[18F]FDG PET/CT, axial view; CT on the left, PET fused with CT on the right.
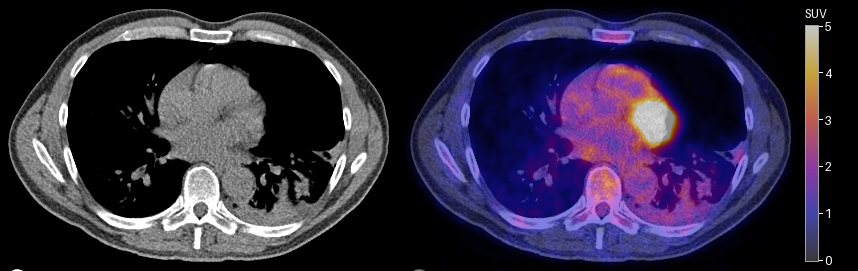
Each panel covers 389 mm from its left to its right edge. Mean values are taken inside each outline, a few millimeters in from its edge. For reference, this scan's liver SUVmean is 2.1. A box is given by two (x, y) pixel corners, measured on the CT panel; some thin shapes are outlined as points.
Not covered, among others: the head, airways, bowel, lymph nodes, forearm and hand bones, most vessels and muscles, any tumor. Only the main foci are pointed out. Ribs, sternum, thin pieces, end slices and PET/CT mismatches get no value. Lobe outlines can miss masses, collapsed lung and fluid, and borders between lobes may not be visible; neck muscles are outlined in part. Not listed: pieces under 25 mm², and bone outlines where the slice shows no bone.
The slice passes through the chest.
[{"structure": "lower lobe of the right lung", "location": "(71, 137)-(188, 217)", "uptake": "mean SUV 1.1, below the liver"}, {"structure": "middle lobe of the right lung", "location": "(67, 40)-(187, 146)", "uptake": "mean SUV 0.6, well below the liver"}, {"structure": "upper lobe of the left lung", "location": "(208, 41)-(343, 149)", "uptake": "mean SUV 0.2, well below the liver"}, {"structure": "upper lobe of the right lung", "location": "(161, 40)-(208, 65)"}, {"structure": "heart muscle", "location": "(232, 99)-(265, 136)", "uptake": "above the display maximum of SUV 5"}, {"structure": "left atrium", "location": "(172, 121)-(236, 159)", "uptake": "mean SUV 2.0, similar to the liver"}, {"structure": "right atrium", "location": "(158, 74)-(185, 116)", "uptake": "mean SUV 2.0, similar to the liver"}, {"structure": "right ventricle", "location": "(204, 67)-(253, 100)", "uptake": "mean SUV 2.4, similar to the liver"}, {"structure": "aorta", "location": "(177, 90)-(214, 122) and (221, 166)-(254, 197)", "uptake": "mean SUV 2.0, similar to the liver"}, {"structure": "left paraspinal muscles", "location": "(203, 227)-(248, 250)", "uptake": "mean SUV 0.8"}, {"structure": "right paraspinal muscles", "location": "(149, 226)-(193, 246)", "uptake": "mean SUV 0.8"}, {"structure": "left scapula", "location": "(352, 154)-(365, 171)"}, {"structure": "right scapula", "location": "outline (35, 140) (45, 148) (61, 179) (57, 178) (41, 161) (34, 147) (33, 142)"}, {"structure": "sternum", "location": "(190, 28)-(232, 42)"}, {"structure": "vertebrae (parts of two levels)", "location": "(164, 166)-(234, 233) and (195, 227)-(200, 246)", "uptake": "mean SUV 2.4"}, {"structure": "right ribs", "location": "(71, 57)-(86, 77) and (60, 104)-(66, 126) and (64, 147)-(76, 183) and outline (180, 197) (182, 206) (179, 210) (164, 219) (162, 216) (152, 219) (153, 225) (142, 228) (112, 225) (100, 216) (100, 212) (103, 212) (121, 218) (154, 217) (166, 211)"}, {"structure": "left ribs", "location": "(289, 41)-(299, 46) and (326, 61)-(340, 83) and (343, 109)-(350, 129) and (329, 155)-(344, 193) and (217, 202)-(238, 222) and (241, 221)-(299, 236)"}]